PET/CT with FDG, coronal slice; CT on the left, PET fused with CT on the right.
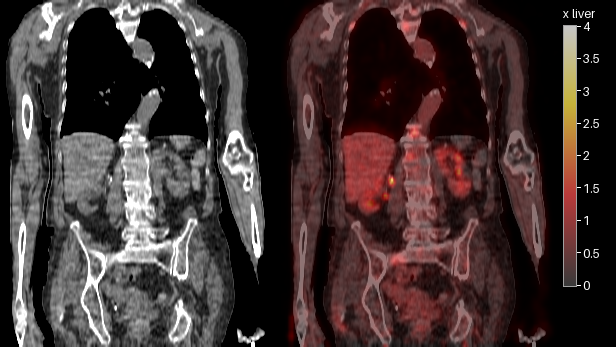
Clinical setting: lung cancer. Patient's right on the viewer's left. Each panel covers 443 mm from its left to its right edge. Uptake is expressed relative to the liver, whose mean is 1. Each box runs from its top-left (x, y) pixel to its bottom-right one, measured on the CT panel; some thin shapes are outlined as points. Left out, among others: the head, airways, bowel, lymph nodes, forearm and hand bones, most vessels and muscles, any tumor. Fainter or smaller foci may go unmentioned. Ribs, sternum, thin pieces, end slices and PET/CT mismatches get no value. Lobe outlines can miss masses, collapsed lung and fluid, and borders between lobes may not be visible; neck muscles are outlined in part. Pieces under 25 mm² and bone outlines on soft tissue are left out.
The plane lies in the middle of the trunk.
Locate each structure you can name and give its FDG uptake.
[{"structure": "left kidney", "location": "(153, 147) to (190, 199)", "uptake": "about 1.1 x liver"}, {"structure": "right kidney", "location": "(77, 178) to (100, 215)", "uptake": "about 1.2 x liver"}, {"structure": "liver", "location": "(62, 131) to (113, 202)", "uptake": "mean uptake on this slice 1.0 times the whole liver's mean"}, {"structure": "lower lobe of the left lung", "location": "(149, 28) to (206, 143) and (140, 66) to (155, 93)", "uptake": "about 0.1 x liver"}, {"structure": "lower lobe of the right lung", "location": "(61, 50) to (140, 140)", "uptake": "about 0.2 x liver"}, {"structure": "upper lobe of the left lung", "location": "(138, 9) to (178, 37)", "uptake": "about 0.1 x liver"}, {"structure": "upper lobe of the right lung", "location": "(67, 9) to (127, 87)", "uptake": "about 0.1 x liver"}, {"structure": "spleen", "location": "(172, 134) to (190, 146)"}, {"structure": "aorta", "location": "(137, 88) to (159, 121) and (134, 41) to (154, 65)", "uptake": "about 0.7 x liver"}, {"structure": "left paraspinal muscles", "location": "(128, 0) to (142, 5)"}, {"structure": "right paraspinal muscles", "location": "(106, 0) to (119, 8)"}, {"structure": "left gluteus maximus", "location": "(194, 263) to (223, 346)", "uptake": "about 0.3 x liver"}, {"structure": "right gluteus maximus", "location": "(62, 331) to (77, 346) and (53, 281) to (55, 290)", "uptake": "about 0.1 x liver"}, {"structure": "left gluteus medius", "location": "(190, 228) to (207, 293)", "uptake": "about 0.3 x liver"}, {"structure": "right gluteus medius", "location": "(55, 231) to (79, 305)", "uptake": "about 0.3 x liver"}, {"structure": "right gluteus minimus", "location": "(82, 269) to (84, 280)"}, {"structure": "left psoas muscle", "location": "(151, 163) to (164, 212)", "uptake": "about 0.4 x liver"}, {"structure": "right psoas muscle", "location": "(106, 166) to (121, 224)", "uptake": "about 0.5 x liver"}, {"structure": "right iliacus muscle", "location": "(84, 234) to (102, 249)"}, {"structure": "left iliac bone", "location": "(172, 219) to (196, 280)", "uptake": "about 0.6 x liver"}, {"structure": "left pelvic bone", "location": "(169, 300) to (190, 343)", "uptake": "about 0.5 x liver"}, {"structure": "right iliac bone, acetabulum and ischium", "location": "outline (71, 222) (78, 222) (85, 246) (89, 247) (90, 250) (97, 250) (98, 253) (102, 253) (105, 259) (105, 271) (97, 281) (96, 290) (102, 306) (102, 321) (110, 338) (109, 343) (100, 343) (95, 331) (89, 327) (88, 316) (81, 305) (88, 263) (84, 250) (78, 243) (74, 231) (71, 230)", "uptake": "about 0.4 x liver"}, {"structure": "sacrum", "location": "(110, 241) to (174, 274)", "uptake": "about 0.5 x liver"}, {"structure": "left humerus", "location": "(223, 128) to (252, 174)", "uptake": "about 0.2 x liver"}, {"structure": "right humerus", "location": "(22, 94) to (32, 140)", "uptake": "about 0.4 x liver"}, {"structure": "left scapula", "location": "outline (163, 0) (181, 0) (179, 3) (181, 12) (191, 13) (193, 21) (195, 22) (195, 27) (201, 28) (202, 33) (198, 33) (197, 37) (191, 19) (188, 18) (187, 15) (180, 15) (175, 5) (172, 5) (171, 2) (163, 2)"}, {"structure": "right scapula", "location": "(40, 3) to (67, 40) and (73, 3) to (81, 8)"}, {"structure": "vertebrae (parts of 10 levels)", "location": "(117, 0) to (129, 8) and (128, 3) to (143, 15) and (114, 9) to (126, 24) and (121, 22) to (136, 37) and (127, 38) to (132, 43) and (126, 131) to (144, 140) and (123, 144) to (148, 162) and (123, 166) to (148, 183) and (125, 184) to (150, 205) and (125, 206) to (154, 224) and (122, 228) to (168, 243)", "uptake": "about 0.8 x liver"}, {"structure": "right ribs", "location": "(111, 9) to (114, 15) and (67, 22) to (72, 30) and (117, 22) to (118, 27) and (63, 41) to (66, 49) and (62, 56) to (66, 62) and (62, 69) to (65, 74) and (62, 81) to (66, 93) and (62, 100) to (65, 112) and (58, 119) to (61, 133) and (59, 153) to (61, 162)"}, {"structure": "left ribs", "location": "(145, 6) to (168, 12) and (136, 19) to (139, 24) and (178, 22) to (184, 30) and (186, 41) to (191, 46) and (191, 53) to (195, 62) and (195, 69) to (198, 77) and (200, 91) to (203, 99) and (206, 113) to (208, 121) and (207, 138) to (209, 149)"}]
There is also increased uptake at (108, 178) to (111, 183) (up to 2.4 x liver).